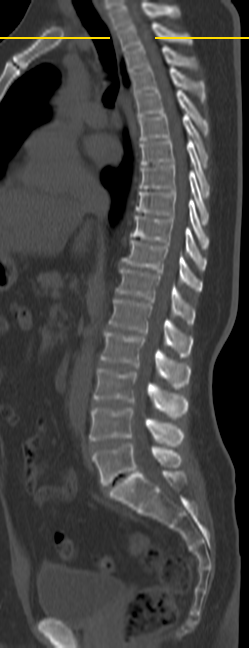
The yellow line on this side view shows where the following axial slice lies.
The line crosses the T2 vertebral body.
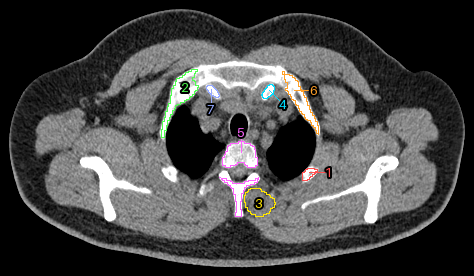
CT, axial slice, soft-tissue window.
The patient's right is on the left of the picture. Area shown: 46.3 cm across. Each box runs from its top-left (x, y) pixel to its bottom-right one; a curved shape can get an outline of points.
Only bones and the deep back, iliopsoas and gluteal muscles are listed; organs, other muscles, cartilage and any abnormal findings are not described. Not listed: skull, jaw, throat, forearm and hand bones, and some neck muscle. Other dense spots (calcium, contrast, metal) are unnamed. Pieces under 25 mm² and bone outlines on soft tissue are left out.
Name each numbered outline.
1: left 2nd rib
2: right 1st rib
3: left deep back muscles
4: left clavicle
5: T2 vertebra
6: left 1st rib
7: right clavicle
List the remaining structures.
Part of T3: (199, 185) to (212, 193) and (219, 171) to (229, 179) and (248, 174) to (257, 179)
Right 2nd rib: (162, 168) to (177, 180)
Sternum: (209, 60) to (271, 89)
Left scapula: outline (385, 155) (393, 155) (398, 164) (379, 179) (380, 195) (374, 221) (365, 220) (368, 200) (359, 191) (301, 207) (307, 201) (338, 194) (359, 184) (373, 162)
Right scapula: outline (88, 156) (100, 157) (117, 178) (148, 192) (115, 188) (109, 196) (115, 217) (106, 219) (99, 176) (80, 163)
Right deep back muscles: (201, 185) to (232, 216)